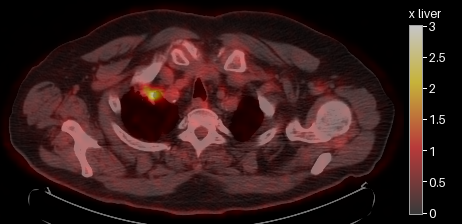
PET/CT with FDG, axial view; fused image.
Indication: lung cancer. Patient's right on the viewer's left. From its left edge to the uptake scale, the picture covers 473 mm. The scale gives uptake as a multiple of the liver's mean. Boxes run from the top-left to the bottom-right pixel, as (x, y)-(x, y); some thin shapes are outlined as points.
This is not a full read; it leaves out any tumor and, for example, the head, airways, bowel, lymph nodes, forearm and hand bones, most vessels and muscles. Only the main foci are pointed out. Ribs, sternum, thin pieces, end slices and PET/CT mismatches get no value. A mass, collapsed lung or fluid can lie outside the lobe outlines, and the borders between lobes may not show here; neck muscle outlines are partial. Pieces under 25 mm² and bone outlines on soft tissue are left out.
Lower neck and top of the chest.
[{"structure": "upper lobe of the left lung", "location": "(232, 98)-(262, 140)"}, {"structure": "upper lobe of the right lung", "location": "(122, 90)-(177, 139)", "uptake": "about 0.3 x liver"}, {"structure": "left lobe of the thyroid", "location": "(203, 68)-(218, 82)"}, {"structure": "right lobe of the thyroid", "location": "(185, 68)-(203, 77)"}, {"structure": "left paraspinal muscles", "location": "(203, 145)-(231, 170)", "uptake": "about 0.4 x liver"}, {"structure": "right paraspinal muscles", "location": "(165, 142)-(193, 168)", "uptake": "about 0.4 x liver"}, {"structure": "left clavicle", "location": "(224, 51)-(247, 71)", "uptake": "about 0.6 x liver"}, {"structure": "right clavicle", "location": "(170, 48)-(188, 65)", "uptake": "about 0.7 x liver"}, {"structure": "left humerus", "location": "(314, 100)-(351, 138)", "uptake": "about 0.3 x liver"}, {"structure": "left scapula", "location": "(286, 120)-(329, 142) and (312, 153)-(331, 173)", "uptake": "about 0.5 x liver"}, {"structure": "right scapula", "location": "(61, 120)-(98, 176)", "uptake": "about 0.5 x liver"}, {"structure": "sternum", "location": "(180, 41)-(198, 58) and (219, 48)-(223, 55)"}, {"structure": "vertebrae (parts of two levels)", "location": "(188, 108)-(216, 124) and (178, 124)-(225, 151)"}, {"structure": "right ribs", "location": "(132, 62)-(161, 85) and (109, 97)-(120, 113) and (179, 119)-(186, 128) and outline (114, 124) (133, 139) (143, 143) (164, 144) (168, 148) (155, 150) (135, 148) (118, 135)"}, {"structure": "left ribs", "location": "(259, 96)-(273, 117) and (217, 120)-(228, 133) and (257, 129)-(275, 144)"}]
A focus of increased uptake lies in the lower neck or upper chest, right of the midline, next to the upper lobe of the right lung and a right rib, at (143, 86)-(162, 100); up to 2.7 x liver.